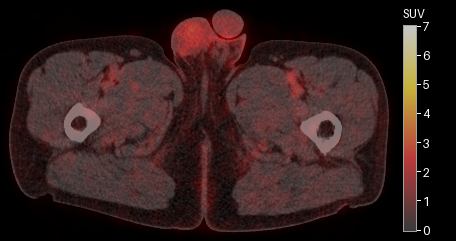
[18F]FDG PET/CT, transverse slice; fused image.
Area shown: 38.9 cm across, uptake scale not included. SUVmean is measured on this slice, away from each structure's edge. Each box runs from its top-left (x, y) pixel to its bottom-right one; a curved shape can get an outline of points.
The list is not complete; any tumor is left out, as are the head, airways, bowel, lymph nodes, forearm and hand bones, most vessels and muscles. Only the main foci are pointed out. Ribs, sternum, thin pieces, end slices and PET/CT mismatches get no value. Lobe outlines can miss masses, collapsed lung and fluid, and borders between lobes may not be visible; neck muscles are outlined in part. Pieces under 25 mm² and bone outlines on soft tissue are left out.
Level of the upper thighs, below the pelvic bones.
On this slice:
- Left gluteus maximus: (238, 164) to (357, 212); SUVmean about 0.6
- Right gluteus maximus: (53, 155) to (171, 205); SUVmean about 0.4
- Left femur: (300, 111) to (341, 152); SUVmean about 0.6
- Right femur: (64, 103) to (100, 141); SUVmean about 0.6